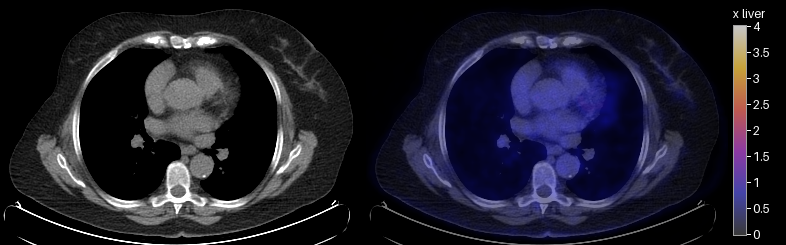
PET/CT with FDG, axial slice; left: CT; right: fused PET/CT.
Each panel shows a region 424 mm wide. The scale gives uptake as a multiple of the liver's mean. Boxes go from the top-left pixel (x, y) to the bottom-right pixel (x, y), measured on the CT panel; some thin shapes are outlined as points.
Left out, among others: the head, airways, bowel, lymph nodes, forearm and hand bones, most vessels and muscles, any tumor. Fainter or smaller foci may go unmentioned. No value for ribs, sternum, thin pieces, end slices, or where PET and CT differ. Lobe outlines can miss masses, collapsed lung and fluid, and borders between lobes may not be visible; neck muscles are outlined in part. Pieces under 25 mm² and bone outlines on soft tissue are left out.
Chest.
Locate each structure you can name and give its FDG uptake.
Left lower lobe, (202, 147) to (272, 199), mean uptake 0.3 times the liver's. Right lower lobe, (81, 140) to (179, 199), mean uptake 0.3 times the liver's. Right middle lobe (80, 49) to (166, 146): mean uptake 0.3 times the liver's. The left upper lobe is at (213, 48) to (276, 151), mean uptake 0.2 times the liver's. Myocardium at (216, 87) to (236, 104). The left atrium is at (167, 116) to (208, 135). Right atrium, (143, 68) to (167, 109), mean uptake 0.7 times the liver's. Right ventricle, (164, 61) to (222, 95), mean uptake 0.7 times the liver's. Aorta (165, 81) to (196, 110) and (190, 153) to (212, 178): mean uptake 0.7 times the liver's. Pulmonary artery: (221, 152) to (227, 159). Left deep back muscles: (182, 204) to (213, 216). Right deep back muscles (142, 204) to (173, 217): mean uptake 0.3 times the liver's. Left scapula: (278, 146) to (300, 172). The right scapula is at (57, 155) to (84, 185). Sternum: (170, 36) to (190, 47). Vertebrae (parts of two levels), outline (177, 163) (187, 170) (188, 190) (200, 197) (203, 205) (190, 200) (168, 200) (157, 206) (152, 204) (156, 197) (167, 192) (167, 170) (170, 165) and (174, 204) to (181, 212), mean uptake 0.6 times the liver's. Right ribs at (85, 55) to (112, 83) and (73, 112) to (80, 156) and (106, 197) to (140, 206). The left ribs are at (266, 71) to (280, 101) and (272, 132) to (282, 169) and (212, 199) to (244, 207).